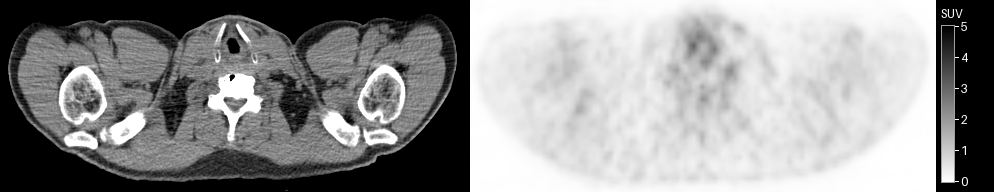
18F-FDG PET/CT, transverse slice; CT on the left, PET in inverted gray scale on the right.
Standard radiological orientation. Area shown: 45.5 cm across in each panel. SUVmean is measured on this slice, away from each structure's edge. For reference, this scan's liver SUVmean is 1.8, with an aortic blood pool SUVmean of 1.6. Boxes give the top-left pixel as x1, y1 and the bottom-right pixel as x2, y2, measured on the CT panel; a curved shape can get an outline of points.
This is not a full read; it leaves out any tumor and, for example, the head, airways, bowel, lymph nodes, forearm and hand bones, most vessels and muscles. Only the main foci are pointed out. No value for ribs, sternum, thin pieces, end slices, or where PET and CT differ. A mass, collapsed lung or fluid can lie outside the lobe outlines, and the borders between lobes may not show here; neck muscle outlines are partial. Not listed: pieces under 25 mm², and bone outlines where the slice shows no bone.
Level of the middle cervical spine.
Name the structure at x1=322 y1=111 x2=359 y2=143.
Left clavicle, mean SUV 0.8.
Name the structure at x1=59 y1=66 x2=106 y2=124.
Right humerus, mean SUV 0.7.
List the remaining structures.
Right paraspinal muscles (part): x1=196 y1=114 x2=224 y2=143; mean SUV 0.8
Right scapula: x1=65 y1=130 x2=96 y2=148; mean SUV 0.7
Cervical vertebrae (parts of two levels): x1=225 y1=74 x2=250 y2=85 and outline 251,77 255,80 251,94 262,98 259,110 243,111 236,120 233,139 228,139 228,115 221,108 208,105 209,95 222,91 220,78 232,86 239,86; mean SUV 1.2
Left scapula: x1=364 y1=126 x2=396 y2=144; mean SUV 0.6
Right clavicle: x1=101 y1=111 x2=145 y2=143; mean SUV 0.7
Left humerus: x1=358 y1=65 x2=404 y2=124; mean SUV 0.7
Left paraspinal muscles (part): x1=239 y1=114 x2=264 y2=145; mean SUV 0.8
A focus of increased uptake lies in the middle of the neck, right of the midline, in front of the spine, at x1=220 y1=42 x2=225 y2=50; SUV up to 3.0 here.